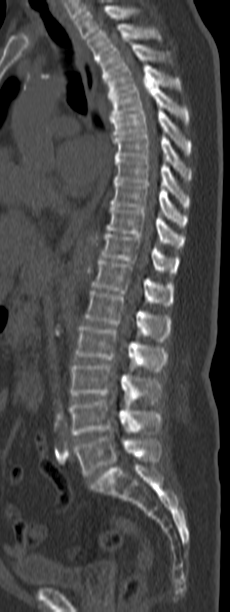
Sagittal CT following the curve of the spine, bone window.
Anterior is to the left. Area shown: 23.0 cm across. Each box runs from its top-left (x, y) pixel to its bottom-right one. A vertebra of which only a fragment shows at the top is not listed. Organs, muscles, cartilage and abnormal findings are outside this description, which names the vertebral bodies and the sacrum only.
C7 at (66, 0) to (83, 16) (only partly shown). T1: (77, 15) to (96, 35). T2: (89, 33) to (109, 54). The T3 vertebra is at (99, 50) to (121, 72). The T4 vertebra is at (105, 70) to (133, 92). T5 at (110, 90) to (140, 112). The T6 vertebra is at (112, 114) to (145, 134). T7 at (118, 135) to (147, 157). T8 at (117, 162) to (147, 182). T9 at (112, 185) to (146, 207). T10: (109, 210) to (143, 234). The T11 vertebra is at (105, 237) to (138, 261). T12 at (96, 264) to (130, 290). The L1 vertebra is at (87, 294) to (122, 323). The L2 vertebra is at (78, 327) to (115, 356). L3: (71, 366) to (108, 393). L4: (70, 402) to (108, 433). L5 at (76, 438) to (115, 473). The sacrum and coccyx are at (90, 465) to (188, 599).